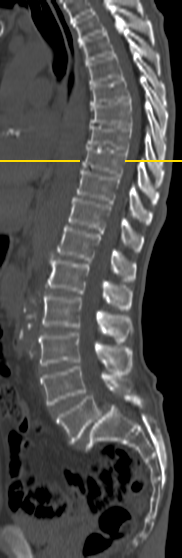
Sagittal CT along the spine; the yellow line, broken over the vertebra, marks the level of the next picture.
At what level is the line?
The line crosses the T9 vertebral body.
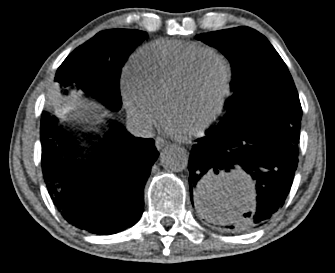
Axial CT, soft-tissue window.
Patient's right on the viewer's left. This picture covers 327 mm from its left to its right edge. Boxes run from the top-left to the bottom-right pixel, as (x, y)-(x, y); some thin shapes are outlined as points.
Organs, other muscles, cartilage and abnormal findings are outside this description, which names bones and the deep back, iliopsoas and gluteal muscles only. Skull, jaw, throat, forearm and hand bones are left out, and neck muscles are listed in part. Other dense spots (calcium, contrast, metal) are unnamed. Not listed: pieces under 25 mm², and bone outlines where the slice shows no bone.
Labeled structures:
Part of T8: (162, 237)-(173, 251)
T9: (143, 173)-(201, 242)
Sternum: (165, 19)-(192, 34)
Left paraspinal muscles: (172, 238)-(213, 254)
Right paraspinal muscles: (128, 238)-(161, 254)
Right ribs: (52, 50)-(68, 68) and (35, 95)-(44, 117) and (34, 141)-(39, 165) and (42, 187)-(58, 220) and outline (145, 212) (149, 222) (130, 239) (108, 243) (86, 239) (129, 230) (140, 221)
Left ribs: (273, 44)-(290, 66) and (299, 93)-(307, 112) and (300, 132)-(305, 154) and (286, 175)-(299, 206) and (185, 212)-(204, 236) and (216, 230)-(262, 242)